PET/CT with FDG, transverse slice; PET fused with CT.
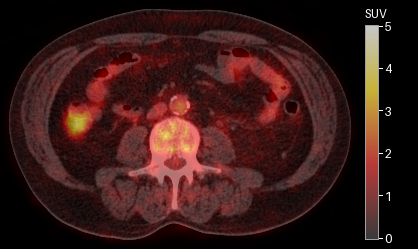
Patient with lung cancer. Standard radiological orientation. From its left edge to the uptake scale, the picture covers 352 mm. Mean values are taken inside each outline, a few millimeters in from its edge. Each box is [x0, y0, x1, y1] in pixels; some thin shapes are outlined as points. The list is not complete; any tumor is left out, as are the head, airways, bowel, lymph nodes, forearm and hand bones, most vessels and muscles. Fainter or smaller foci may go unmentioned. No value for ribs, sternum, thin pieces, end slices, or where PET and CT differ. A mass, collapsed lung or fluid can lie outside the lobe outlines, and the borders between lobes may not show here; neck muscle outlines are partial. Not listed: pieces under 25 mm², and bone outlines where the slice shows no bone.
Abdomen.
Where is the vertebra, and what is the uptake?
Outline 170,117 190,122 196,128 199,141 195,160 200,165 219,170 208,170 200,176 193,169 190,180 184,173 180,175 176,185 176,207 173,207 174,187 169,175 165,173 161,180 145,172 130,175 131,171 151,164 151,131; mean SUV 2.3.
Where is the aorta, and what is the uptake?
At [170, 94, 189, 113]; mean SUV 2.1.
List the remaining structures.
Right psoas muscle: [119, 127, 145, 164]; mean SUV 0.7
Left paraspinal muscles: [182, 176, 247, 220]; mean SUV 0.7
IVC: [148, 102, 165, 116]
Right paraspinal muscles: [105, 179, 170, 220]; mean SUV 0.7
Left psoas muscle: [202, 127, 232, 163]; mean SUV 0.7